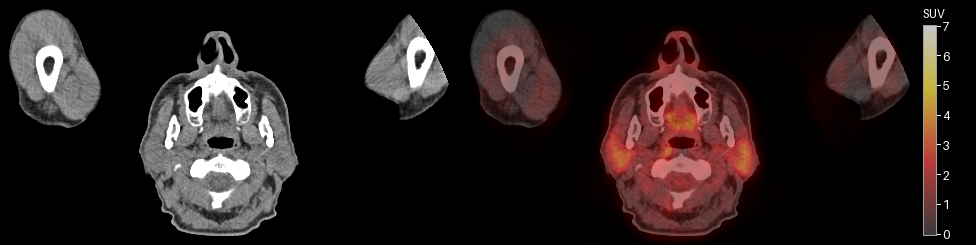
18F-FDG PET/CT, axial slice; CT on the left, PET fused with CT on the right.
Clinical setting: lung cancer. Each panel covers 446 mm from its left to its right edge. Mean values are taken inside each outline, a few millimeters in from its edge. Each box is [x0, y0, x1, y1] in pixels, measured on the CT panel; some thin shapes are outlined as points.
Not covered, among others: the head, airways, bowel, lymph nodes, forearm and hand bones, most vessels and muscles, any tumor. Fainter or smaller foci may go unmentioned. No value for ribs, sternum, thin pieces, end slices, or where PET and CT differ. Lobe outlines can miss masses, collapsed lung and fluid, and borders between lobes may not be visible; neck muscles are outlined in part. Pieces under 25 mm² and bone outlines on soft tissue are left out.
Level of the upper cervical spine.
The left humerus is at [408, 36, 433, 86], mean SUV 0.8. Right humerus [36, 42, 61, 91]: mean SUV 0.8. Cervical vertebrae (parts of two levels) [201, 156, 243, 178] and [191, 159, 203, 176] and [239, 160, 249, 175] and [211, 193, 229, 207]: mean SUV 1.4.
A focus of increased uptake lies at the level of the upper neck, near the midline, in front of the spine, at [204, 112, 236, 130]; SUV up to 3.7 here. Focal uptake at the level of the upper neck, far left of the midline, at [273, 142, 289, 173]: SUV up to 3.7 here. A focus of increased uptake lies at the level of the upper neck, far right of the midline, at [149, 136, 170, 169]; SUV up to 3.5 here. A focus of increased uptake lies at the level of the upper neck, right of the midline, in front of the spine, at [202, 146, 210, 156]; SUV up to 3.5 here.